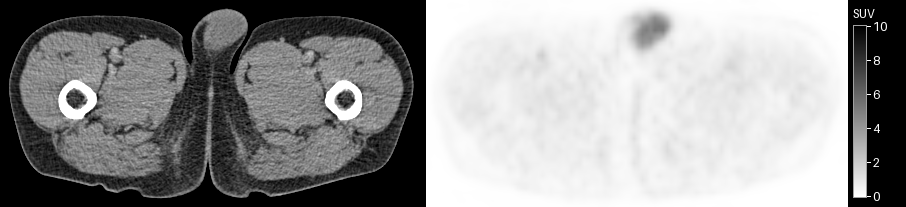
[18F]FDG PET/CT, axial view; CT on the left, PET in inverted gray scale on the right.
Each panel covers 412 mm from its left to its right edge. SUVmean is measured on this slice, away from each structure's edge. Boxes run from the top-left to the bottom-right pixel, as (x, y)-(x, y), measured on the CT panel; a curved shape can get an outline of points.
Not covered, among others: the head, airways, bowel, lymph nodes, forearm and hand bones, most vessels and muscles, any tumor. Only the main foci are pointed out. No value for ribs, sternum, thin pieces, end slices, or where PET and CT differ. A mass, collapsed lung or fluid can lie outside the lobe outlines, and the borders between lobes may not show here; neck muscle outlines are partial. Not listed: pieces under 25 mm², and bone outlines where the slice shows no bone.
Level of the upper thighs, below the pelvic bones.
On this slice:
Left gluteus maximus: (254, 129)-(355, 177); SUVmean 0.6
Right gluteus maximus: (62, 130)-(156, 174); SUVmean 0.6
Left femur: (325, 80)-(361, 120); SUVmean 0.6
Right femur: (58, 80)-(96, 119); SUVmean 0.6
Focal uptake in the region below the hip bones, near the midline, at (212, 17)-(240, 43): peak SUV 5.3 in this picture.